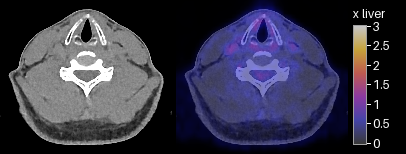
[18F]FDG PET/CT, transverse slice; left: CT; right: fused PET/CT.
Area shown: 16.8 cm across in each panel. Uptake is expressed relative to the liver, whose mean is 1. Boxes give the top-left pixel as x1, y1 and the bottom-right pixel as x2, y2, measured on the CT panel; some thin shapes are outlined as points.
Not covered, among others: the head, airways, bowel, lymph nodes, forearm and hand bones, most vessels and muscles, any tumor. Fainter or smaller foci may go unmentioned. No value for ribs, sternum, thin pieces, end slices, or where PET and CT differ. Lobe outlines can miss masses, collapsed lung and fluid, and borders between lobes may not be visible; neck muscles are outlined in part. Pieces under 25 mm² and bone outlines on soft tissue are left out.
The slice passes through the middle of the neck.
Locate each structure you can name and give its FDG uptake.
| Structure | Location |
|---|---|
| left deep back muscles (part) | x1=96 y1=93 x2=106 y2=103 |
| cervical vertebra | outline 65,55 71,60 105,60 103,66 114,66 111,80 99,83 91,90 90,106 83,103 79,86 60,79 60,67 69,66 |